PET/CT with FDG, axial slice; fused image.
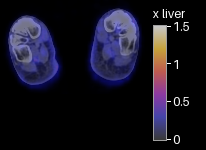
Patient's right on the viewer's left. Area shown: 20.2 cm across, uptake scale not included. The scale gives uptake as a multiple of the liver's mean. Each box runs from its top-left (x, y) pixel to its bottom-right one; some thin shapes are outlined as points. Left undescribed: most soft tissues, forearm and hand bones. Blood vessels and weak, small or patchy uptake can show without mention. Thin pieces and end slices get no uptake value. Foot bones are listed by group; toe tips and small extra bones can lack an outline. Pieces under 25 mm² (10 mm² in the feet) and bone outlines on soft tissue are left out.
Ankle or foot level.
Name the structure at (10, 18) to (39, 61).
Right tarsal bones, about 0.1 x liver.
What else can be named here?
Left tarsal bones: (104, 10) to (135, 54); about 0.1 x liver